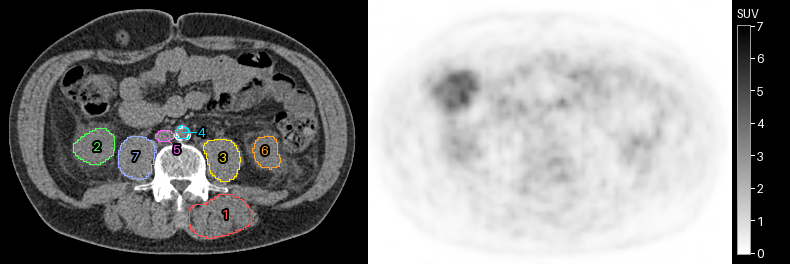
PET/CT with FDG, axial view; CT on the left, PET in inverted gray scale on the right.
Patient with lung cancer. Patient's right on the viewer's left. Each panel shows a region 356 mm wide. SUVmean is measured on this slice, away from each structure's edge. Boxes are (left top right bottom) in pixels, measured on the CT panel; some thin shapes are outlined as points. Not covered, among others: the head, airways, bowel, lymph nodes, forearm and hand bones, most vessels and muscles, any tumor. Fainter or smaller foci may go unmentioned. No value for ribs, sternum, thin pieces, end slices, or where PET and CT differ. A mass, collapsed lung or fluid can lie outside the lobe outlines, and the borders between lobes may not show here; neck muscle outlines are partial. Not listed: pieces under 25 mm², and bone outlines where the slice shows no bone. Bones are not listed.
The slice passes through the abdomen.
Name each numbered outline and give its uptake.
1: left deep back muscles, SUVmean 0.7
2: right kidney, SUVmean 2.0
3: left psoas, SUVmean 0.8
4: aorta
5: inferior vena cava
6: left kidney, SUVmean 1.9
7: right psoas, SUVmean 0.7
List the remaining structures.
Right deep back muscles: (106 194 176 236); SUVmean 0.8
There is also increased uptake at (91 87 99 102) and (81 76 98 85) (brightest of these: peak SUV 4.9 in this picture), outside the named organs.